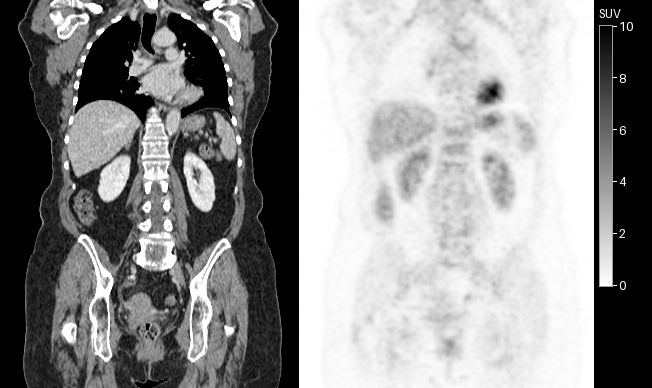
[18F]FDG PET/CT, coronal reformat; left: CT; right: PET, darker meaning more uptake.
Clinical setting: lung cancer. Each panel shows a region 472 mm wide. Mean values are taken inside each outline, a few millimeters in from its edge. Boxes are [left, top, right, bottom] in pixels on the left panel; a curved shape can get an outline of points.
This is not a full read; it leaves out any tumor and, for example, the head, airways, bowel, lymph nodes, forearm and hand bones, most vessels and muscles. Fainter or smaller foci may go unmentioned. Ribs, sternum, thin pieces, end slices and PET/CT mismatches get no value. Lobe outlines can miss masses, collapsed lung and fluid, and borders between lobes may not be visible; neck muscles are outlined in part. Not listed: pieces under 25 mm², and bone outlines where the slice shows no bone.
The plane lies in the middle of the trunk.
Anatomy and uptake:
- Right adrenal gland: [124, 141, 130, 149]
- Left kidney: [183, 152, 214, 211]; SUVmean 3.1
- Right kidney: [98, 156, 130, 201]; SUVmean 3.1
- Liver: [68, 101, 139, 175]; SUVmean 2.5
- Left lower lobe: [181, 96, 229, 117]; SUVmean 0.6
- Right lower lobe: [75, 82, 151, 121]; SUVmean 0.6
- Right middle lobe: [80, 71, 128, 85]; SUVmean 0.4
- Left upper lobe: [168, 15, 226, 98]; SUVmean 0.7
- Right upper lobe: [82, 17, 139, 74]; SUVmean 0.5
- Spleen: [213, 112, 235, 160]; SUVmean 2.2
- Stomach: [182, 116, 204, 130]; SUVmean 4.2
- Myocardium: [180, 86, 198, 102]; SUVmean 7.9
- Left atrium: [144, 67, 181, 96]; SUVmean 1.7
- Aorta: [166, 109, 179, 134] and [154, 30, 175, 46]; SUVmean 2.0
- Left iliac vein: [172, 262, 183, 284]; SUVmean 1.8
- Portal and splenic vein: [213, 139, 217, 141]
- Pulmonary artery: [129, 60, 149, 74] and [166, 47, 177, 61]; SUVmean 2.0
- Left gluteus maximus: outline 241,291 245,294 246,306 244,340 240,353 227,378 227,371 237,346 237,309; SUVmean 0.8
- Right gluteus maximus: [56, 285, 66, 321] and [60, 354, 75, 380]; SUVmean 0.8
- Left gluteus medius: [211, 249, 241, 318]; SUVmean 0.9
- Right gluteus medius: [60, 242, 89, 303]; SUVmean 0.8
- Left gluteus minimus: [211, 294, 219, 308]
- Right gluteus minimus: [92, 277, 95, 290] and [84, 298, 89, 306]
- Left psoas: [170, 169, 186, 237]; SUVmean 1.4
- Left iliacus: [190, 249, 210, 275]; SUVmean 0.9
- Right psoas: [128, 167, 141, 205]; SUVmean 1.8
- Right iliacus: [96, 244, 116, 271]; SUVmean 1.0
- Left ilium, acetabulum and ischium: outline 222,238 226,238 229,245 212,262 205,277 205,297 210,302 210,320 205,324 205,329 207,330 205,334 205,353 195,361 191,361 187,357 191,342 190,313 192,294 190,283 192,277 196,276 204,267 211,251; SUVmean 1.1
- Right ilium, acetabulum and ischium: [78, 234, 111, 361]; SUVmean 1.1
- Sacrum: [139, 261, 157, 269] and [159, 266, 165, 269]
- Left clavicle: [203, 0, 232, 8]; SUVmean 1.2
- Right clavicle: [87, 4, 101, 12] and [70, 0, 81, 6]
- Left femur: [225, 326, 232, 335]
- Right femur: [62, 322, 75, 344]; SUVmean 0.6
- Right humerus: [50, 7, 63, 27]
- Left scapula: [213, 9, 239, 40] and [232, 0, 252, 6]; SUVmean 0.9
- Right scapula: [57, 11, 88, 38] and [51, 0, 70, 8]; SUVmean 0.9
- Vertebrae (parts of 9 levels): [143, 0, 157, 6] and [147, 109, 160, 121] and [143, 124, 166, 140] and [142, 142, 168, 158] and [143, 161, 168, 177] and [145, 182, 149, 192] and [161, 182, 166, 190] and [142, 201, 149, 211] and [164, 201, 169, 209] and [137, 217, 149, 230] and [164, 219, 172, 230] and [152, 232, 168, 237] and [137, 238, 175, 261]; SUVmean 2.4
- Right ribs: [111, 17, 120, 23] and [96, 28, 103, 35] and [86, 43, 91, 48] and [81, 56, 85, 61] and [77, 69, 81, 76] and [74, 81, 78, 89] and [73, 97, 77, 104] and [68, 116, 72, 125] and [65, 135, 67, 143] and [64, 161, 67, 170] and [72, 184, 74, 188]
- Left ribs: [181, 13, 190, 20] and [197, 24, 205, 29] and [211, 36, 216, 42] and [219, 49, 224, 55] and [225, 64, 228, 70] and [227, 79, 231, 85] and [228, 96, 231, 104] and [231, 116, 235, 125] and [236, 135, 240, 143] and [238, 159, 240, 166] and [234, 186, 237, 192]
Increased uptake in or close to the left kidney lies at [187, 156, 193, 162], [201, 174, 205, 179] and [202, 167, 206, 170]; brightest of these: peak SUV 5.2 in this picture. Increased uptake in or close to the right kidney lies at [105, 180, 108, 190] and [107, 154, 127, 171]; highest among them: peak SUV 4.9 in this picture.
There is a focus of increased uptake in the chest, near the midline, next to the aorta and the pulmonary artery (peak SUV 3.6 in this picture), at [159, 49, 163, 50].